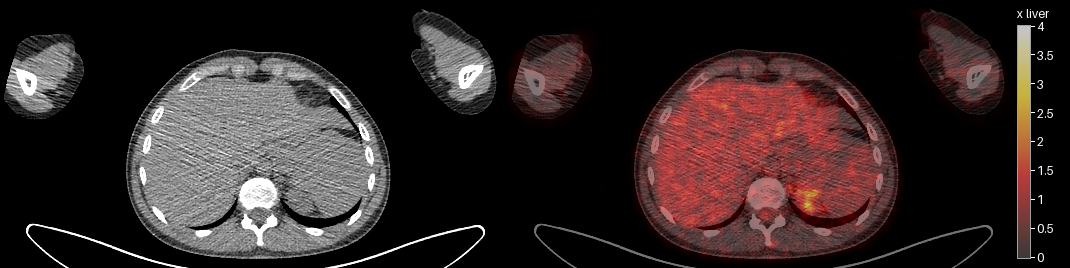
[18F]FDG PET/CT, axial view; left: CT; right: fused PET/CT.
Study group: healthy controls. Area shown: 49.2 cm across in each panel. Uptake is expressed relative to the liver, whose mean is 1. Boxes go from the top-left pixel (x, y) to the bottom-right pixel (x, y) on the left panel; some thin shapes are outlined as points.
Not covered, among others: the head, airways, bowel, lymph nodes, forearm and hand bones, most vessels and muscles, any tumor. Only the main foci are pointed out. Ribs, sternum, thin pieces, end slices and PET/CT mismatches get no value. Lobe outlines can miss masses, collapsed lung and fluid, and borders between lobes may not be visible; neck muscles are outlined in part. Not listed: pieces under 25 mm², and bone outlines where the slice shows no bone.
Lower chest and upper abdomen.
Structures:
- Left kidney: (290, 191) to (309, 209)
- Liver: (147, 78) to (338, 224); mean uptake on this slice 1.1 times the whole liver's mean
- Lower lobe of the left lung: outline (282, 202) (302, 216) (321, 219) (340, 216) (358, 202) (358, 206) (343, 221) (316, 227) (299, 223) (288, 213) and (339, 109) to (350, 120)
- Lower lobe of the right lung: (199, 205) to (234, 227)
- Upper lobe of the left lung: (332, 96) to (341, 108)
- Spleen: (292, 136) to (364, 213); about 0.8 x liver
- Stomach with its contents: (269, 130) to (334, 178); about 0.8 x liver
- Aorta: (256, 161) to (272, 175)
- Left paraspinal muscles: (266, 225) to (316, 249); about 0.3 x liver
- Right paraspinal muscles: (208, 225) to (254, 247); about 0.3 x liver
- Left humerus: (458, 64) to (482, 88); about 0.2 x liver
- Right humerus: (16, 69) to (36, 95); about 0.2 x liver
- Vertebrae (parts of two levels): (240, 179) to (274, 208) and (241, 216) to (250, 224) and (268, 216) to (276, 222) and (243, 222) to (276, 244)
- Right ribs: (181, 74) to (197, 90) and (152, 108) to (162, 122) and (143, 137) to (150, 153) and (140, 168) to (145, 184) and (154, 208) to (166, 222) and (197, 230) to (210, 236)
- Left ribs: (331, 89) to (348, 107) and (360, 123) to (368, 139) and (366, 146) to (373, 164) and (368, 174) to (374, 188) and (348, 211) to (360, 224) and (306, 228) to (322, 235)
On PET there is increased uptake at (295, 190) to (309, 209), in or next to the left kidney (up to 3.3 x liver).